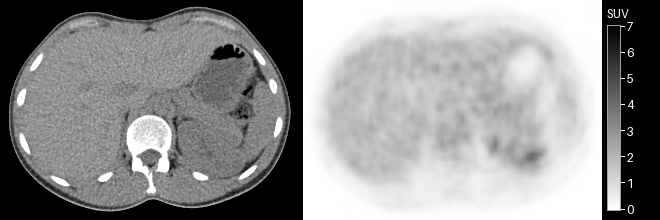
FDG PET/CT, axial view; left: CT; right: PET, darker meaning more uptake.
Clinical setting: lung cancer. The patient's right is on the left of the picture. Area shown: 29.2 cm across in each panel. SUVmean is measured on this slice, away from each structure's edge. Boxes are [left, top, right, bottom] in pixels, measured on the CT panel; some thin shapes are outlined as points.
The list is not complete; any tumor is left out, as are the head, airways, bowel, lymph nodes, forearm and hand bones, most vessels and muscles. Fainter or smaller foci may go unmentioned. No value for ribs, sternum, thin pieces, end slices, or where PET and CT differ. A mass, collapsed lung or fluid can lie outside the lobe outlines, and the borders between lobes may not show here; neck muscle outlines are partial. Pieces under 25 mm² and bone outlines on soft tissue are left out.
The slice passes through the abdomen.
| Structure | Location | Uptake |
|---|---|---|
| left adrenal gland | [179, 112, 186, 117] | - |
| right adrenal gland | [121, 112, 125, 126] | - |
| left kidney | [179, 121, 237, 168] | SUVmean 2.2 |
| liver | [24, 24, 228, 179] | SUVmean 1.8 |
| pancreas | outline 187,97 194,98 207,109 217,112 234,128 215,125 193,116 187,109 | SUVmean 2.3 |
| spleen | [238, 83, 274, 162] | - |
| stomach | [193, 41, 252, 111] | SUVmean 1.2 |
| aorta | [152, 97, 174, 114] | SUVmean 1.8 |
| inferior vena cava | [123, 93, 145, 111] | - |
| left deep back muscles | [158, 169, 217, 199] | SUVmean 0.5 |
| right deep back muscles | [86, 170, 145, 200] | SUVmean 0.5 |
| vertebrae (parts of two levels) | [127, 115, 171, 171] and [136, 164, 154, 191] | SUVmean 2.1 |
| right ribs | [32, 55, 41, 68] and [18, 89, 25, 105] and [19, 133, 29, 152] and [98, 173, 111, 180] and [52, 177, 68, 185] | - |
| left ribs | [253, 50, 263, 63] and [270, 80, 275, 91] and [275, 117, 282, 136] and [240, 166, 255, 177] and [193, 173, 208, 179] | - |